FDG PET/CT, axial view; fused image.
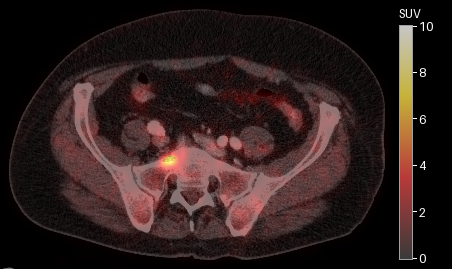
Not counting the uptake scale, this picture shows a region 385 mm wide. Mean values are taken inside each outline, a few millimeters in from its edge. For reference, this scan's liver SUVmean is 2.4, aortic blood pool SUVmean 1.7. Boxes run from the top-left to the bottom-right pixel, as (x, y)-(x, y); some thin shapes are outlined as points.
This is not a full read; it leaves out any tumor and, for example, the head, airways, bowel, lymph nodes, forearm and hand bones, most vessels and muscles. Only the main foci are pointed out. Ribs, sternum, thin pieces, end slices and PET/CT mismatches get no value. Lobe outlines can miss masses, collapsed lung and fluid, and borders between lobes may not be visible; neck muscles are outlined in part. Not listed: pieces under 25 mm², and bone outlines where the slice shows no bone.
Pelvis.
[{"structure": "left iliac artery", "location": "(230, 137)-(240, 149) and (218, 137)-(225, 145)"}, {"structure": "right iliac artery", "location": "(147, 120)-(160, 133)"}, {"structure": "left iliac vein", "location": "(195, 134)-(226, 158)"}, {"structure": "right iliac vein", "location": "(153, 134)-(165, 147)"}, {"structure": "left deep back muscles", "location": "(196, 210)-(223, 238)", "uptake": "SUVmean about 0.7"}, {"structure": "right deep back muscles", "location": "(155, 207)-(185, 236)", "uptake": "SUVmean about 0.8"}, {"structure": "left gluteus maximus", "location": "(258, 203)-(323, 235)", "uptake": "SUVmean about 0.8"}, {"structure": "right gluteus maximus", "location": "outline (63, 180) (123, 217) (125, 229) (112, 229) (73, 207) (59, 187)", "uptake": "SUVmean about 0.7"}, {"structure": "left gluteus medius", "location": "outline (338, 131) (342, 131) (348, 146) (348, 161) (339, 181) (286, 209) (267, 212) (270, 200) (287, 183) (327, 155)", "uptake": "SUVmean about 1.0"}, {"structure": "right gluteus medius", "location": "outline (58, 120) (68, 126) (85, 155) (115, 183) (122, 199) (120, 202) (115, 204) (96, 195) (59, 165) (50, 145) (50, 131)", "uptake": "SUVmean about 1.1"}, {"structure": "left iliacus", "location": "outline (315, 120) (317, 136) (311, 150) (282, 172) (266, 172) (264, 166) (296, 148) (306, 138)", "uptake": "SUVmean about 0.9"}, {"structure": "left psoas", "location": "(241, 126)-(272, 156)", "uptake": "SUVmean about 1.0"}, {"structure": "right iliacus", "location": "outline (90, 114) (97, 122) (100, 135) (131, 154) (131, 161) (121, 164) (99, 149) (90, 130)", "uptake": "SUVmean about 0.9"}, {"structure": "right psoas", "location": "(123, 120)-(149, 150)", "uptake": "SUVmean about 0.8"}, {"structure": "left ilium", "location": "outline (321, 102) (339, 111) (339, 119) (325, 149) (268, 197) (245, 235) (232, 235) (226, 222) (230, 207) (252, 192) (258, 176) (283, 176) (312, 150) (320, 129)", "uptake": "SUVmean about 1.7"}, {"structure": "right ilium", "location": "outline (76, 83) (91, 83) (86, 113) (89, 132) (98, 149) (115, 165) (129, 165) (135, 185) (151, 197) (152, 221) (148, 232) (133, 226) (118, 183) (90, 152) (76, 130) (73, 98)", "uptake": "SUVmean about 1.6"}, {"structure": "sacrum", "location": "(133, 145)-(255, 215)", "uptake": "SUVmean about 1.6 outside the focus"}]
Focal uptake at the edge of the sacrum, at (160, 154)-(177, 167): peak SUV 7.8 in this picture.